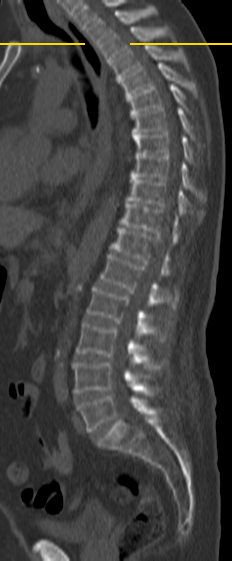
The yellow line on this side view shows where the following axial slice lies.
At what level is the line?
Level: T3.
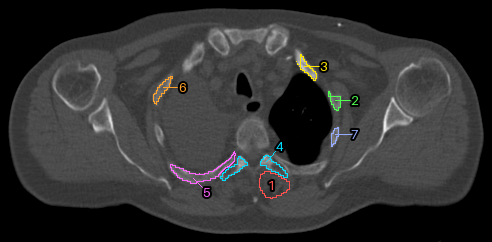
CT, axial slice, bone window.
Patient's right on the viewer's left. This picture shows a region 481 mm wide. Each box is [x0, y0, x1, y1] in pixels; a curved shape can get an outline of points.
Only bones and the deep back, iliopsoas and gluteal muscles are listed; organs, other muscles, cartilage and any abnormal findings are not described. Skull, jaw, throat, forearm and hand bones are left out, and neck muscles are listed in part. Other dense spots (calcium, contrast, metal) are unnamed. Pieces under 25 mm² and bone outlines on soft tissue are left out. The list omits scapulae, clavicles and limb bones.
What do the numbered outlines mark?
1: left deep back muscles
2: left 2nd rib
3: left 1st rib
4: T4 vertebra
5: right 4th rib
6: right 2nd rib
7: left 3rd rib
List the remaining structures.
Part of T2: [243, 118, 262, 123]
T3 vertebra: [235, 126, 268, 149]
Left 4th rib: outline 272,154 294,166 300,167 324,161 326,163 318,172 297,173 296,169 287,170 276,161
Right 1st rib: [182, 44, 203, 72]
Right 3rd rib: [154, 125, 162, 146]
Sternum: [222, 26, 272, 44]
Right deep back muscles: [217, 173, 250, 203]